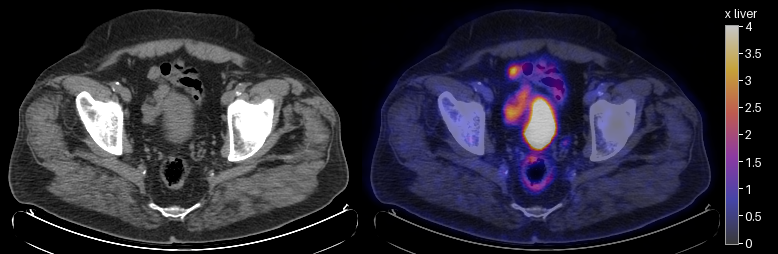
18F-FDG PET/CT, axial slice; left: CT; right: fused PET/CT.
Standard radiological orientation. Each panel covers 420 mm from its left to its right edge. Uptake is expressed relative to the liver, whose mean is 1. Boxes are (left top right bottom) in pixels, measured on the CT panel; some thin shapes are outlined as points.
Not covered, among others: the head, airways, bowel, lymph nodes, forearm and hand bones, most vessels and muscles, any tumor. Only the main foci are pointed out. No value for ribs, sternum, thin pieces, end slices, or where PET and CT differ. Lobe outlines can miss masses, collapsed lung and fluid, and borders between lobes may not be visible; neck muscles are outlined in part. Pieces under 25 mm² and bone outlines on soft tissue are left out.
The slice passes through the pelvis.
[{"structure": "urinary bladder", "location": "(167 96 190 131)", "uptake": "peak above 4 times the liver's mean, the top of the scale"}, {"structure": "left external iliac or femoral artery", "location": "(234 83 245 94)"}, {"structure": "right external iliac or femoral artery", "location": "(111 82 121 91)"}, {"structure": "left external iliac or femoral vein", "location": "(221 91 234 104)"}, {"structure": "right external iliac or femoral vein", "location": "(120 88 130 101)"}, {"structure": "left gluteus maximus", "location": "(191 163 319 227)", "uptake": "mean uptake 0.3 times the liver's"}, {"structure": "right gluteus maximus", "location": "(48 160 151 226)", "uptake": "mean uptake 0.3 times the liver's"}, {"structure": "left gluteus medius", "location": "(275 113 325 163)", "uptake": "mean uptake 0.3 times the liver's"}, {"structure": "right gluteus medius", "location": "(28 104 75 160)", "uptake": "mean uptake 0.4 times the liver's"}, {"structure": "left gluteus minimus", "location": "outline 289,105 299,108 296,122 269,153 259,157 258,154 280,124", "uptake": "mean uptake 0.2 times the liver's"}, {"structure": "right gluteus minimus", "location": "outline 54,97 64,101 77,123 98,146 98,150 91,149 68,131 54,108", "uptake": "mean uptake 0.3 times the liver's"}, {"structure": "left iliopsoas", "location": "(244 80 289 102)", "uptake": "mean uptake 0.3 times the liver's"}, {"structure": "right iliopsoas", "location": "(64 77 114 103)", "uptake": "mean uptake 0.4 times the liver's"}, {"structure": "left ilium and acetabulum", "location": "(228 100 273 161)", "uptake": "mean uptake 0.4 times the liver's"}, {"structure": "right ilium and acetabulum", "location": "(76 92 122 154)", "uptake": "mean uptake 0.7 times the liver's"}, {"structure": "sacrum", "location": "(150 204 199 217)"}]
On PET there is increased uptake at (160 96 194 150), in or next to the urinary bladder (peak above 4 times the liver's mean, the top of the scale).
There is increased uptake at (143 91 165 120), (147 65 158 75) and (167 157 171 161) (brightest of these: peak uptake 3.5 times the liver's mean).